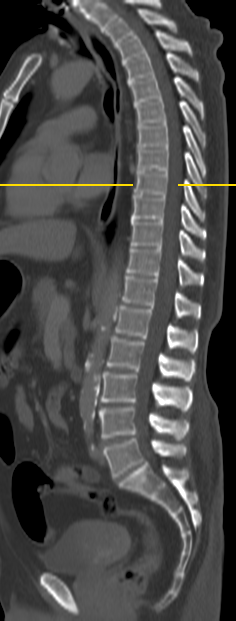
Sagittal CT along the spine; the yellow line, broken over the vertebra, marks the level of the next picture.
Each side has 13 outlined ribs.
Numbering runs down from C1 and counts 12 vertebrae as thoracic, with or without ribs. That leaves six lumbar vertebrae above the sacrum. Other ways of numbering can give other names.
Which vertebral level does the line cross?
The slice is at T9.
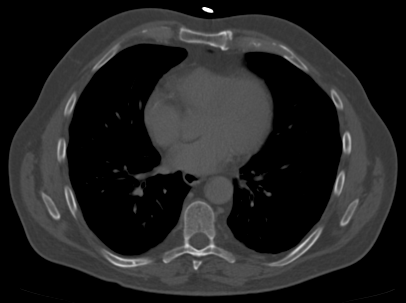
Transverse CT slice, bone window.
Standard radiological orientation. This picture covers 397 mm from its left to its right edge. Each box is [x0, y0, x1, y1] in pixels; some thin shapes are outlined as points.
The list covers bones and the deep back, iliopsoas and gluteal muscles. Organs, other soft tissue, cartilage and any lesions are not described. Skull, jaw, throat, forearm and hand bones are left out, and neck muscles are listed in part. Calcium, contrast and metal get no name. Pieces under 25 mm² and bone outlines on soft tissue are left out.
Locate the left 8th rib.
At [334, 172, 344, 195].
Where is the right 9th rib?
At [102, 250, 152, 266].
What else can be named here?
Right deep back muscles: [151, 258, 190, 277]
Left 7th rib: [342, 132, 350, 154]
Right scapula: [42, 194, 59, 219]
Left 5th rib: [281, 45, 307, 71]
Right 8th rib: [65, 187, 76, 218]
Left deep back muscles: [202, 258, 252, 278]
Right 6th rib: [64, 93, 75, 115]
T9 vertebra: outline 195,201 210,207 213,212 213,243 231,253 234,262 216,254 194,256 188,252 163,262 166,252 183,245 185,210
Right 5th rib: [91, 45, 116, 71]
Left scapula: [340, 200, 357, 225]
Left 9th rib: outline 318,229 321,229 320,234 303,254 284,265 265,265 280,261 289,255
Part of T8: [192, 260, 201, 269]
Sternum: [180, 28, 222, 47]
Right 7th rib: [57, 139, 64, 161]
Left 6th rib: [331, 90, 343, 109]